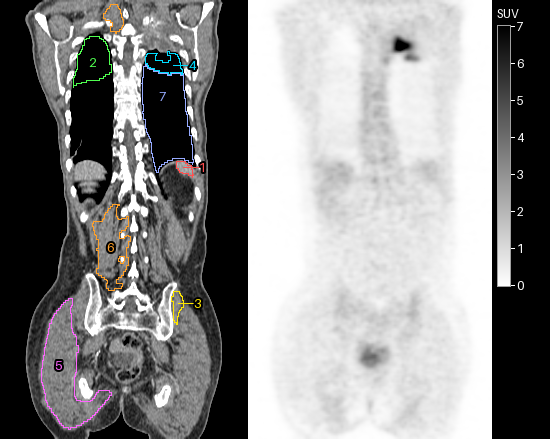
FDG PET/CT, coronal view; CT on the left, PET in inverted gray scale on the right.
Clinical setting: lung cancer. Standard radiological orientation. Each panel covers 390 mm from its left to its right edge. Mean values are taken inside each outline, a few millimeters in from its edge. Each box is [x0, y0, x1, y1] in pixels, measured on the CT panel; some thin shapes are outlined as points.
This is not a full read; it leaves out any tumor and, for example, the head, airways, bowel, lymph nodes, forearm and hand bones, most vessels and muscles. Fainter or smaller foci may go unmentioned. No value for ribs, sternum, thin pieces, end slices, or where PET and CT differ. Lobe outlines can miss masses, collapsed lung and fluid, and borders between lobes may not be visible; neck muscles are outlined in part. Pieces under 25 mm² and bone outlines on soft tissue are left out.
The plane lies in the back part of the trunk.
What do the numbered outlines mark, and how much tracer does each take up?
1: spleen, SUVmean about 1.6, similar to the liver
2: right upper lobe, SUVmean about 0.3, well below the liver
3: left gluteus medius, SUVmean about 0.8
4: left upper lobe, SUVmean about 0.4, well below the liver
5: right gluteus maximus, SUVmean about 0.7
6: right deep back muscles, SUVmean about 0.7
7: left lower lobe, SUVmean about 0.4, well below the liver
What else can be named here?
Liver: [74, 159, 104, 188]; SUVmean about 1.8
Right lower lobe: [70, 73, 112, 173] and outline 106,176 108,176 107,185 104,189 103,194 98,200 96,200 91,195 95,195 98,192 98,189 101,187 100,182 104,182; SUVmean about 0.5, well below the liver
Left deep back muscles: [139, 203, 166, 282] and [129, 2, 147, 29]; SUVmean about 0.7
Left gluteus maximus: [136, 306, 207, 434]; SUVmean about 0.7
Right gluteus medius: [73, 280, 88, 318]; SUVmean about 0.8
Left ilium: [157, 281, 175, 340]; SUVmean about 1.4
Left ischium: [155, 385, 169, 406]; SUVmean about 0.9
Right ilium: [84, 274, 100, 335]; SUVmean about 1.3
Right ischium: [79, 379, 91, 397]
Sacrum and coccyx: [96, 298, 158, 339] and [124, 388, 126, 391]; SUVmean about 1.2
Left scapula: outline 206,2 212,2 212,5 195,32 197,74 194,80 192,73 196,68 196,58 193,30 182,29 178,25 177,15 180,23 187,21 195,26 199,23 203,6
Right scapula: outline 36,13 43,15 47,24 47,31 54,41 62,43 62,36 71,30 72,37 66,41 66,44 56,47 59,83 64,88 62,93 59,91 57,80 55,45 52,40 46,40 48,34 37,22; SUVmean about 0.8
Vertebrae (parts of 16 levels): [123, 9, 128, 18] and [143, 17, 147, 23] and [106, 21, 111, 25] and [121, 24, 133, 35] and [112, 34, 126, 48] and [131, 36, 142, 44] and [117, 47, 122, 59] and [133, 47, 137, 59] and [117, 66, 125, 82] and [129, 66, 136, 82] and [115, 83, 138, 97] and [115, 99, 138, 113] and [117, 114, 138, 128] and [119, 131, 122, 142] and [134, 131, 138, 140] and [134, 143, 142, 164] and [119, 144, 126, 166] and [134, 163, 146, 190] and [118, 165, 131, 190] and [118, 184, 123, 200] and [143, 184, 147, 200] and [129, 195, 139, 209] and [150, 195, 156, 200] and [141, 206, 142, 213] and [121, 208, 125, 215] and [143, 208, 146, 215] and [131, 216, 137, 230] and [121, 233, 123, 237] and [131, 236, 136, 252] and [120, 257, 122, 260] and [145, 257, 147, 262] and [129, 261, 137, 277] and outline 133,281 138,292 144,299 140,299 136,294 126,294 123,297 117,295 117,291 118,293 123,293 131,286; SUVmean about 1.5
Right ribs: [85, 23, 101, 27] and [103, 34, 111, 40] and [72, 38, 83, 48] and [111, 49, 116, 55] and [70, 53, 76, 63] and [113, 62, 116, 70] and [68, 71, 73, 82] and [113, 79, 116, 85] and [65, 90, 70, 102] and [114, 96, 115, 102] and [65, 111, 70, 125] and [114, 113, 115, 117] and [113, 128, 117, 138] and [65, 135, 69, 145] and [112, 146, 118, 155] and [66, 159, 70, 170] and [112, 173, 117, 181] and [71, 186, 75, 194] and [81, 212, 87, 220]
Left ribs: [170, 36, 181, 44] and [138, 49, 144, 57] and [179, 51, 187, 61] and [137, 62, 141, 72] and [184, 68, 189, 80] and [137, 79, 139, 85] and [185, 84, 189, 97] and [187, 107, 191, 117] and [138, 113, 140, 121] and [139, 126, 144, 136] and [192, 128, 195, 140] and [143, 144, 147, 151] and [194, 154, 199, 168] and [149, 173, 156, 183] and [195, 188, 199, 198] and [188, 212, 192, 218]
Focal uptake in the chest, left of the midline, next to the left upper lobe, at [143, 36, 169, 59]: peak over SUV 7, where the scale ends.
There is also increased uptake at [117, 355, 126, 357] (peak SUV 4.2 in this picture).